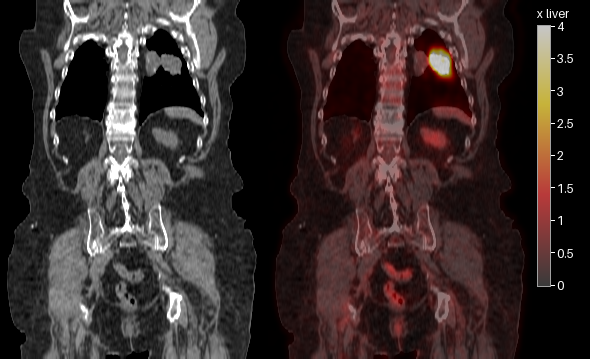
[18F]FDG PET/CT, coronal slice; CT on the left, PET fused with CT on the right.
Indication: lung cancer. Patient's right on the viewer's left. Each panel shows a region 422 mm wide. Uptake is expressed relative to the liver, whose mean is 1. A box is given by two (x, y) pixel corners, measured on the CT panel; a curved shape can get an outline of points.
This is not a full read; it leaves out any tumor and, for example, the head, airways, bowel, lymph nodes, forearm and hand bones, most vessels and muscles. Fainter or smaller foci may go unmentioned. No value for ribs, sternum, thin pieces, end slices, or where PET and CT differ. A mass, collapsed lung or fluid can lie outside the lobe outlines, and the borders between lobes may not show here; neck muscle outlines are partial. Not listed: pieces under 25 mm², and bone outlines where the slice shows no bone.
The plane lies in the back part of the trunk.
Structures:
- Left kidney: (152, 128)-(177, 146)
- Lower lobe of the left lung: (140, 62)-(202, 124) and (146, 31)-(175, 55); about 0.3 x liver
- Lower lobe of the right lung: (57, 41)-(107, 118); about 0.3 x liver
- Spleen: (165, 106)-(200, 124); about 0.7 x liver
- Aorta: (146, 50)-(158, 74)
- Left paraspinal muscles: (127, 169)-(163, 221) and (128, 6)-(147, 30); about 0.3 x liver
- Right paraspinal muscles: (83, 181)-(121, 224) and (103, 6)-(122, 36); about 0.3 x liver
- Left gluteus maximus: (172, 222)-(213, 286); about 0.3 x liver
- Right gluteus maximus: (48, 228)-(86, 346); about 0.3 x liver
- Left gluteus medius: (165, 209)-(175, 236)
- Right gluteus medius: (79, 212)-(86, 230)
- Left psoas muscle: (137, 147)-(139, 152)
- Right psoas muscle: (99, 144)-(104, 158)
- Left iliac bone: (148, 206)-(167, 249); about 0.5 x liver
- Left ischium: (163, 287)-(181, 321); about 0.3 x liver
- Right iliac bone: (87, 209)-(103, 255); about 0.5 x liver
- Right ischium: (80, 306)-(87, 317)
- Sacrum: outline (126, 219) (128, 219) (129, 225) (137, 225) (138, 228) (143, 228) (143, 233) (147, 234) (148, 237) (154, 237) (155, 249) (152, 246) (147, 246) (147, 243) (144, 242) (145, 237) (137, 236) (136, 233) (128, 234) (131, 246) (120, 246) (124, 234) (118, 233) (111, 240) (107, 249) (104, 252) (99, 252) (99, 240) (107, 237) (113, 228) (123, 228); about 0.5 x liver
- Left scapula: outline (195, 0) (200, 0) (200, 2) (188, 21) (199, 53) (199, 65) (197, 68) (194, 61) (194, 56) (196, 55) (195, 44) (192, 37) (187, 33) (186, 25) (183, 21) (173, 21) (171, 18) (171, 16) (185, 16) (186, 12) (189, 12) (194, 5)
- Right scapula: outline (65, 0) (69, 3) (71, 11) (77, 19) (85, 19) (87, 16) (85, 24) (74, 25) (68, 49) (65, 49) (65, 47) (72, 30) (72, 22) (64, 8)
- Vertebrae (parts of 15 levels): (124, 12)-(126, 18) and (122, 22)-(126, 30) and (137, 28)-(142, 33) and (118, 31)-(132, 40) and (107, 37)-(121, 46) and (126, 41)-(137, 46) and (113, 50)-(117, 61) and (127, 50)-(131, 65) and (115, 66)-(134, 77) and (113, 81)-(134, 93) and (110, 94)-(134, 108) and (109, 109)-(134, 124) and (106, 122)-(134, 133) and (108, 137)-(133, 152) and (104, 156)-(137, 180) and (107, 169)-(110, 180) and (129, 169)-(132, 177) and (117, 178)-(124, 189) and (121, 194)-(126, 205) and (124, 206)-(128, 214); about 0.5 x liver
- Right ribs: (74, 34)-(105, 43) and (105, 47)-(112, 55) and (66, 53)-(72, 61) and (111, 59)-(114, 71) and (62, 66)-(66, 77) and (55, 84)-(58, 99) and (50, 106)-(54, 118) and (54, 134)-(58, 146) and (63, 156)-(66, 161)
- Left ribs: (159, 19)-(167, 27) and (144, 28)-(155, 33) and (171, 31)-(182, 40) and (139, 37)-(145, 46) and (182, 47)-(189, 55) and (133, 47)-(138, 58) and (134, 59)-(136, 68) and (187, 62)-(193, 71) and (193, 78)-(198, 90) and (201, 97)-(204, 105) and (203, 116)-(207, 124) and (197, 137)-(201, 146) and (180, 156)-(183, 161)
A focus of increased uptake lies in the left lung field, in or next to the lower lobe of the left lung, at (160, 47)-(185, 77); peak above the display maximum of 4 x liver.